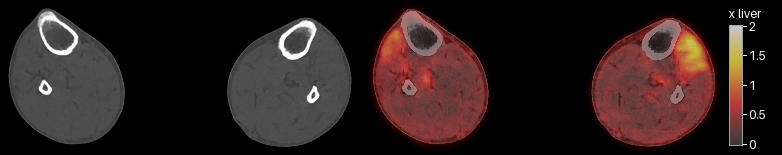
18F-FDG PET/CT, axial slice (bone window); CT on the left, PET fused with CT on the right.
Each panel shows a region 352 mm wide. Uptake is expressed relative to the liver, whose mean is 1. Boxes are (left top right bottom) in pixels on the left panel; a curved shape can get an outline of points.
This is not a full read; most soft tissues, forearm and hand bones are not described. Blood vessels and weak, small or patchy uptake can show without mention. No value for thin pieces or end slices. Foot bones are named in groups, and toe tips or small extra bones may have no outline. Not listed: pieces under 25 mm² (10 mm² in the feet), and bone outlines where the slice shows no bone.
The slice passes through the lower legs.
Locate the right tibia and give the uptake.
At (36 9 78 55); about 0.1 x liver.
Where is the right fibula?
At (38 78 51 94).
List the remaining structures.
Left fibula: (307 84 319 103)
Left tibia: (279 18 316 60); about 0.1 x liver
There is a focus of increased uptake in the left lower leg, next to the left tibia (up to 1.6 x liver), at (311 32 343 72). Blood vessels and other physiologic uptake can look like this, as can disease.